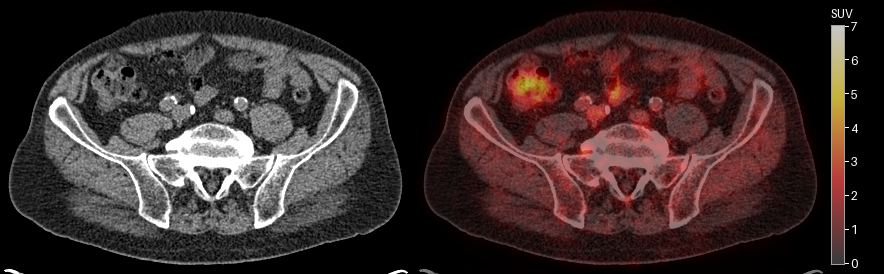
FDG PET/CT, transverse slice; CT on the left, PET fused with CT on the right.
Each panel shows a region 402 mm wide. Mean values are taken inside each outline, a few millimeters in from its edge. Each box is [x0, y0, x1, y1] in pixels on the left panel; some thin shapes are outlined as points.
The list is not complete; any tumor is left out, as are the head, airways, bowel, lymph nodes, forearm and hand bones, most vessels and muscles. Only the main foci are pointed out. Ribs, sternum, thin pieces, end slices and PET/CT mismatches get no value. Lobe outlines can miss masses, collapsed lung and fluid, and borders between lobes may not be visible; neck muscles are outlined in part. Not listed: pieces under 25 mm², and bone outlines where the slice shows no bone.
Pelvic level.
Left iliac artery: [234, 97, 247, 110]. The right iliac artery is at [160, 94, 178, 110]. Left iliac vein at [215, 110, 234, 122]. Right iliac vein: [171, 107, 187, 121]. The left paraspinal muscles are at [215, 197, 248, 232], mean SUV 0.9. The right paraspinal muscles are at [172, 197, 205, 232], mean SUV 0.7. Left gluteus maximus [283, 191, 345, 227]: mean SUV 0.7. The right gluteus maximus is at [66, 191, 144, 233], mean SUV 0.8. Left gluteus medius [289, 110, 368, 199]: mean SUV 1.2. Right gluteus medius [45, 125, 133, 201]: mean SUV 1.0. Left iliopsoas muscle [249, 103, 290, 139] and outline 331,94 335,96 335,106 324,135 293,152 280,150 280,145 300,130 311,131 316,127: mean SUV 0.7. Right iliopsoas muscle, [108, 114, 164, 153] and [82, 120, 96, 138], mean SUV 0.9. Left iliac bone, outline 339,79 353,83 358,91 355,109 347,124 328,144 293,170 282,199 284,212 270,224 255,227 252,206 255,193 271,172 279,154 301,153 325,135 336,106, mean SUV 1.1. Right iliac bone outline 60,96 64,97 84,132 97,145 123,156 145,154 151,173 161,182 168,196 167,227 157,226 140,215 139,194 132,177 119,162 83,146 52,121 49,107: mean SUV 1.2. Sacrum, [148, 150, 273, 201], mean SUV 1.1. Vertebra, [168, 123, 253, 152], mean SUV 1.2.
There is increased uptake outside the named organs at [103, 78, 128, 91] (SUV up to 5.8 here).